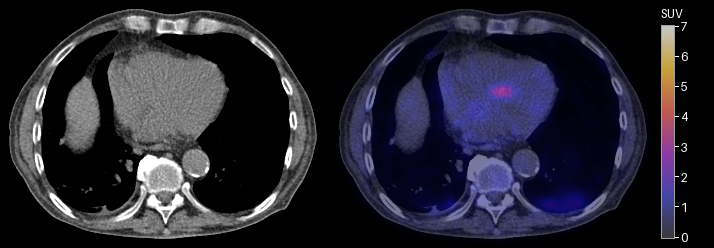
PET/CT with FDG, axial slice; CT on the left, PET fused with CT on the right.
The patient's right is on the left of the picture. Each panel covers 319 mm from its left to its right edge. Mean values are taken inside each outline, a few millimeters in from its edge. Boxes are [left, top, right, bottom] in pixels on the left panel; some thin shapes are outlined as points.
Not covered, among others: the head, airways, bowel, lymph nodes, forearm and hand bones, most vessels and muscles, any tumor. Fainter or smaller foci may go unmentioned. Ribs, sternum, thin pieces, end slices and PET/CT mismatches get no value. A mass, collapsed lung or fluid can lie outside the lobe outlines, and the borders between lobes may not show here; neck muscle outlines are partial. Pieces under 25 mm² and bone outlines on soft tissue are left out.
Level of the lung bases and upper abdomen.
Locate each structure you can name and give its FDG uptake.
Liver at [70, 78, 95, 127]. Left lower lobe, [193, 102, 287, 210], SUVmean 0.3. Right lower lobe, [42, 95, 134, 207] and [133, 157, 141, 174] and [79, 206, 91, 211], SUVmean 0.4. Right middle lobe, outline 105,32 115,33 90,58 83,74 70,86 64,99 48,96 51,78 62,60 82,43 and [93, 55, 112, 121], SUVmean 0.2. Left upper lobe [161, 34, 286, 117]: SUVmean 0.2. The myocardium is at outline 195,57 212,58 221,66 226,75 227,94 214,121 197,133 185,133 182,129 198,122 215,101 218,83 213,71 207,65 195,65 174,88 154,97 151,94 171,72, SUVmean 1.0. Left atrium, [136, 109, 181, 139], SUVmean 0.8. Right atrium, [107, 72, 144, 125], SUVmean 1.0. The left ventricle is at [151, 65, 217, 128], SUVmean 1.0. The right ventricle is at [124, 51, 189, 97], SUVmean 0.7. The aorta is at [182, 149, 209, 176], SUVmean 0.7. Left deep back muscles, [170, 209, 214, 230], SUVmean 0.6. Right deep back muscles [127, 211, 160, 230]: SUVmean 0.6. The sternum is at [155, 20, 182, 33]. Vertebrae (parts of two levels): outline 147,155 152,155 158,160 159,158 166,158 175,163 180,170 175,168 174,165 158,162 152,167 145,167 141,171 139,179 139,163 and [150, 188, 175, 191] and [147, 195, 157, 202] and [173, 195, 183, 202] and [147, 200, 183, 222]. Right ribs at [51, 45, 72, 65] and [36, 88, 44, 110] and [33, 123, 40, 144] and [36, 154, 43, 173] and [118, 188, 145, 219] and [50, 194, 75, 218]. Left ribs at [252, 40, 272, 57] and [282, 78, 292, 94] and [290, 112, 295, 130] and [285, 148, 291, 168] and [182, 183, 206, 211] and [239, 194, 275, 219].